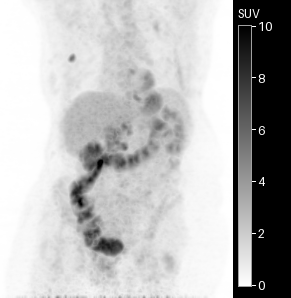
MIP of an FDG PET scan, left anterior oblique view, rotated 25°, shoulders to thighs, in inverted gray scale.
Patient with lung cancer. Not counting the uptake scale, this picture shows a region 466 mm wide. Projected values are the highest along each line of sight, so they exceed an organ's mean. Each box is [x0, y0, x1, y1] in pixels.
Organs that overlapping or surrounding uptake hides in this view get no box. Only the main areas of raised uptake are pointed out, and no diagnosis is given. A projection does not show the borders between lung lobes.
Visible uptake, head to foot:
Liver: [59, 90, 145, 179]; around SUV 2.7 as projected
Left kidney: [156, 99, 189, 159]; SUV up to 5.0 here
Right kidney: [97, 117, 137, 171]; SUV up to 6.3 here
Bladder: [81, 219, 126, 258]; SUV up to 9.0 here
A focus of increased uptake lies in the chest, right of the midline, at [67, 53, 76, 61]; SUV up to 5.4 here.
Further increased uptake at [147, 138, 158, 150] (SUV up to 4.9 here) lies outside the named organs, though on this projection it may overlap them. There is also increased uptake at [78, 141, 150, 171], [69, 166, 102, 225] and [149, 123, 164, 138] on this projection (brightest of these: peak above the display maximum of SUV 10).